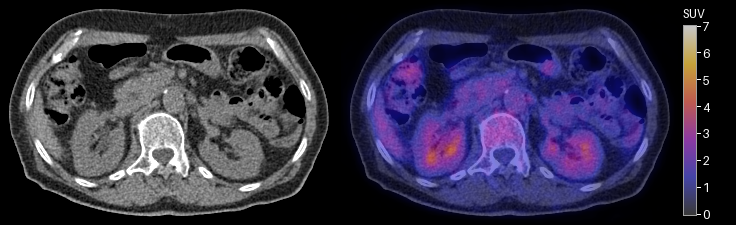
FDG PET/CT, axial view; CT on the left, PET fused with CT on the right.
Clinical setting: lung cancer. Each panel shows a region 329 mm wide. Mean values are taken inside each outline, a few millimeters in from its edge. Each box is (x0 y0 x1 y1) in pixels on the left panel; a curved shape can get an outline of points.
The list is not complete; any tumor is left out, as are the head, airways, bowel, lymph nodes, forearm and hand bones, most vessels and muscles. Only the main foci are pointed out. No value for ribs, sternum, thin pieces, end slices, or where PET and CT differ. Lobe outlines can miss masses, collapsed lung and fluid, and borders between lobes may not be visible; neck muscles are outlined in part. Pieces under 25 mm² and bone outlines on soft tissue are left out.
Abdominal level.
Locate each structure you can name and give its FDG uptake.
Outlined structures:
- Left kidney: (200 129 264 177); mean SUV 2.5
- Right kidney: (71 109 123 176); mean SUV 2.6
- Liver: (34 95 62 156); mean SUV 2.3
- Pancreas: (124 72 163 97); mean SUV 2.0
- Stomach with its contents: (163 43 219 74); mean SUV 1.0
- Aorta: (163 89 185 113); mean SUV 2.0
- IVC: (118 100 142 113)
- Left paraspinal muscles: (172 172 233 202); mean SUV 0.9
- Right paraspinal muscles: (100 175 160 202); mean SUV 0.9
- Vertebra: (128 114 188 174); mean SUV 2.3
- Right ribs: (26 83 34 105) and (35 140 50 162) and (109 171 123 179) and (75 178 94 185)
- Left ribs: (300 80 310 99) and (294 138 307 160) and (198 167 211 177) and (240 183 260 190)
On PET there is increased uptake at (88 155 92 160) and (106 146 113 153), in or next to the right kidney (highest among them: SUV up to 4.6 here).